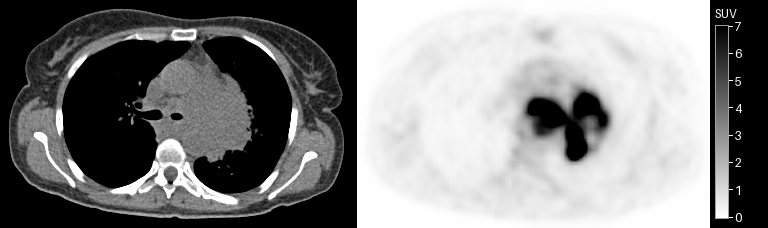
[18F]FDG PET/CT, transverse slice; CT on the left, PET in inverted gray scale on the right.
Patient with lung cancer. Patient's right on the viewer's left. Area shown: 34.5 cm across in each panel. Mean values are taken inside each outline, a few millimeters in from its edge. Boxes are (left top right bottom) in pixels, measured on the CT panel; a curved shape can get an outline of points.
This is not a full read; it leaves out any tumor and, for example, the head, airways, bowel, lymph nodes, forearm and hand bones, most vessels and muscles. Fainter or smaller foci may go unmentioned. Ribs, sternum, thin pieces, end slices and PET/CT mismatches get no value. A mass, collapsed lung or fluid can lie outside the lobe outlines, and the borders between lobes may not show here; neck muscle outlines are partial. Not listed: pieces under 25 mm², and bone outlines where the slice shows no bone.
Chest.
| Structure | Location | Uptake |
|---|---|---|
| left lower lobe | (194 151 278 193) | SUVmean 0.6 |
| right lower lobe | (74 126 156 187) | SUVmean 0.4 |
| left upper lobe | (203 37 291 156) | SUVmean 0.5 |
| right upper lobe | (63 40 188 156) | SUVmean 0.3 |
| aorta | (182 125 222 156) and (160 60 194 93) | SUVmean 1.6 |
| pulmonary artery | (197 75 216 99) and (168 100 177 107) | - |
| left deep back muscles | (172 189 202 207) | SUVmean 0.6 |
| right deep back muscles | (138 188 164 204) | SUVmean 0.8 |
| left scapula | (269 151 316 197) | - |
| right scapula | (34 132 74 185) | - |
| sternum | (172 29 196 40) | - |
| vertebrae (parts of two levels) | (157 140 182 151) and outline 160,163 181,163 182,174 196,186 199,196 182,185 174,185 178,171 170,164 162,171 165,184 155,184 140,193 138,189 157,177 and (165 189 173 197) | - |
| right ribs | (69 55 87 76) and (57 109 62 133) and (68 158 82 179) and outline 154,162 157,165 156,172 142,183 134,193 112,193 109,191 130,185 143,177 151,169 | - |
| left ribs | (243 35 273 57) and (289 108 296 140) and outline 186,164 207,188 236,198 237,202 229,204 203,196 186,175 184,171 and (262 171 278 191) | - |
An area of increased uptake lies in the chest, left of the midline, next to the left upper lobe and the aorta, covering (165 85 254 163); peak above SUV 7, the top of the scale.